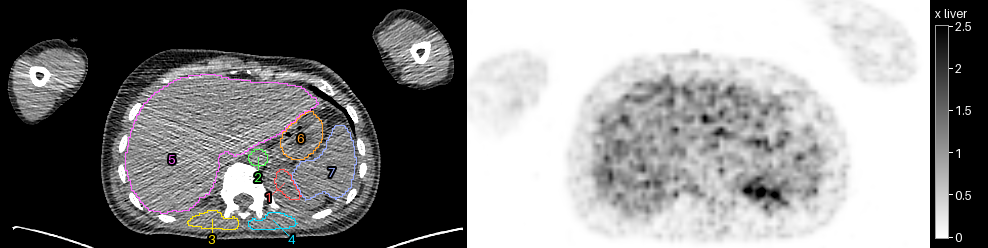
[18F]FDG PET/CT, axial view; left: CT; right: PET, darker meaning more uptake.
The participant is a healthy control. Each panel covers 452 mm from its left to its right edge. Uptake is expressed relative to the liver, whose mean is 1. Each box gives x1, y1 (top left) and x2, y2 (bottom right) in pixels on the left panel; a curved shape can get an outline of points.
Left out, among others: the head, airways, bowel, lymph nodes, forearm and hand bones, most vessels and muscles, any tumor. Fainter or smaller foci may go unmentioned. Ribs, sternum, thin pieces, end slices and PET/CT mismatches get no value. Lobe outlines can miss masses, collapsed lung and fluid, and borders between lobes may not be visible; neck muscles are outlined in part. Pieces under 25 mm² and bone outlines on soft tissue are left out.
Abdominal level.
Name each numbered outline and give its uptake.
1: left kidney, mean uptake 1.7 times the liver's
2: aorta, mean uptake 0.9 times the liver's
3: right deep back muscles, mean uptake 0.2 times the liver's
4: left deep back muscles, mean uptake 0.2 times the liver's
5: liver, here 1.0 times the whole liver's mean
6: stomach, mean uptake 1.0 times the liver's; within 1 cm of its outline or inside it: peak uptake 2.3 times the liver's mean
7: spleen, mean uptake 0.9 times the liver's
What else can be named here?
Left lower lobe: x1=325 y1=95 x2=341 y2=107
Left upper lobe: x1=312 y1=86 x2=325 y2=96
Inferior vena cava: x1=219 y1=152 x2=232 y2=164
Left humerus: x1=410 y1=41 x2=430 y2=64; mean uptake 0.1 times the liver's
Right humerus: x1=29 y1=66 x2=49 y2=86; mean uptake 0.3 times the liver's
Vertebrae (parts of two levels): x1=221 y1=163 x2=264 y2=217 and x1=239 y1=213 x2=249 y2=219; mean uptake 0.7 times the liver's
Right ribs: x1=128 y1=104 x2=140 y2=120 and x1=119 y1=136 x2=126 y2=151 and x1=119 y1=166 x2=124 y2=182 and x1=130 y1=193 x2=141 y2=209 and x1=159 y1=215 x2=175 y2=222
Left ribs: x1=319 y1=81 x2=334 y2=95 and x1=347 y1=107 x2=357 y2=122 and x1=358 y1=139 x2=364 y2=154 and x1=359 y1=164 x2=364 y2=177 and x1=345 y1=189 x2=355 y2=203 and x1=265 y1=194 x2=277 y2=207 and x1=312 y1=210 x2=331 y2=219
On PET there is increased uptake at x1=276 y1=185 x2=312 y2=199, in or next to the left kidney (peak over 2.5 x liver, where the scale ends).